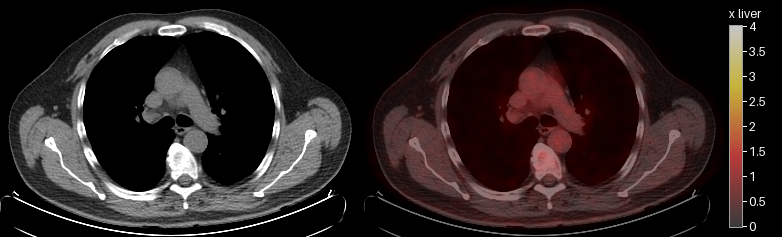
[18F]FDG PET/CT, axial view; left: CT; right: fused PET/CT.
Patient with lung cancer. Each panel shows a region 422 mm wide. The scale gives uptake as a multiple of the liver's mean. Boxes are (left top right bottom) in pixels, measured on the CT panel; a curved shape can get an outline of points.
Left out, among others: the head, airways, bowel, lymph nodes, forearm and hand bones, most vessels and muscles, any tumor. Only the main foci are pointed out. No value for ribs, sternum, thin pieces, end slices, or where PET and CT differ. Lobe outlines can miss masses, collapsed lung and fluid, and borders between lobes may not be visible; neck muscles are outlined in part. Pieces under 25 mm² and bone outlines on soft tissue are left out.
The slice passes through the chest.
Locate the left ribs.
At (224 32 260 62) and (272 88 279 108) and (272 123 279 138) and (256 154 271 178).
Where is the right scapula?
Outline 49,138 53,139 60,152 63,164 79,179 86,182 89,181 99,193 104,195 103,199 87,184 74,177 62,166 58,153 45,143.
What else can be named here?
Right lower lobe: (107 130 174 191); mean uptake 0.3 times the liver's
Left deep back muscles: (189 191 216 207); mean uptake 0.3 times the liver's
Vertebrae (parts of two levels): (168 145 197 179) and (170 184 200 197) and (184 202 187 207); mean uptake 0.8 times the liver's
Right upper lobe: (84 37 178 169); mean uptake 0.2 times the liver's
Right deep back muscles: (154 193 181 210); mean uptake 0.4 times the liver's
Pulmonary artery: (181 85 215 129); mean uptake 0.8 times the liver's
Left upper lobe: (180 32 274 154); mean uptake 0.2 times the liver's
Aorta: (154 70 183 95) and (184 129 207 152); mean uptake 0.8 times the liver's
Left scapula: outline 307,130 313,131 315,135 307,143 301,157 288,171 267,187 262,196 255,195 255,192 260,191 281,172 287,170 299,157 303,150
Sternum: (158 25 185 35)
Right ribs: (100 40 119 58) and (78 86 84 107) and (78 123 85 138) and (85 149 97 167) and (111 187 156 199)
Left lower lobe: (203 134 263 183); mean uptake 0.3 times the liver's